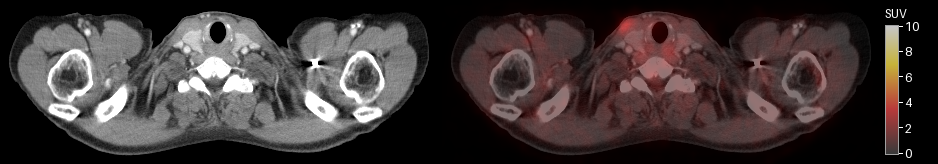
18F-FDG PET/CT, axial view; CT on the left, PET fused with CT on the right.
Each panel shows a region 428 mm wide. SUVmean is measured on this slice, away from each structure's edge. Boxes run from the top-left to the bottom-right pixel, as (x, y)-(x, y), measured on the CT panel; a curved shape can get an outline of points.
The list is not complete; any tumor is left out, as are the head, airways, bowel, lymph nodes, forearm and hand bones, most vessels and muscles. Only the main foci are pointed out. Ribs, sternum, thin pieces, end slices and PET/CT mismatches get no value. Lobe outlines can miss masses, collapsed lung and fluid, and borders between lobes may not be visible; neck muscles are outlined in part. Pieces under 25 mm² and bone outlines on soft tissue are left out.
Level of the lower cervical spine.
Outlined structures:
- Left thyroid lobe: (233, 33)-(248, 51)
- Right thyroid lobe: (183, 30)-(202, 53); SUVmean 1.3
- Left deep back muscles (part): (222, 94)-(250, 124); SUVmean 0.9
- Right deep back muscles (part): (177, 92)-(205, 119); SUVmean 0.8
- Left clavicle: (305, 90)-(337, 121); SUVmean 0.9
- Right clavicle: (95, 86)-(127, 121); SUVmean 0.8
- Left humerus: (339, 51)-(383, 104); SUVmean 0.6
- Right humerus: (48, 49)-(92, 102); SUVmean 0.3
- Left scapula: (353, 104)-(380, 122); SUVmean 0.6
- Right scapula: (49, 102)-(78, 120); SUVmean 0.5
- Vertebrae (parts of two levels): (196, 57)-(232, 76) and (226, 76)-(252, 91) and (179, 79)-(202, 91) and (191, 83)-(209, 93) and (223, 83)-(233, 90); SUVmean 1.3
There is a focus of increased uptake in the lower neck, right of the midline, next to the right thyroid lobe (peak SUV 3.7 in this picture), at (179, 21)-(188, 30).